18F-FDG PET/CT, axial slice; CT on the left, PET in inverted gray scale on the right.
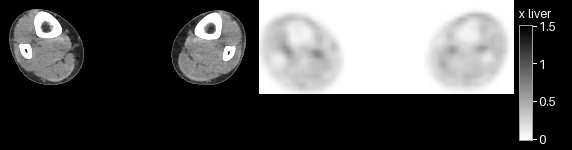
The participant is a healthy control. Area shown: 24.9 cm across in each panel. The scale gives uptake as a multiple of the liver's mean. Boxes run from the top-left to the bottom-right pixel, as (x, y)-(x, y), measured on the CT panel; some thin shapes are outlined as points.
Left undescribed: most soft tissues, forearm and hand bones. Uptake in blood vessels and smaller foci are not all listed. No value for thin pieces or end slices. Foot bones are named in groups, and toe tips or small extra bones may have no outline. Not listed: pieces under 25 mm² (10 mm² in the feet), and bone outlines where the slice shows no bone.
Lower legs.
[{"structure": "left fibula", "location": "(223, 46)-(235, 60)"}, {"structure": "right fibula", "location": "(19, 44)-(31, 58)"}, {"structure": "left tibia", "location": "(195, 12)-(221, 39)", "uptake": "mean uptake 0.1 times the liver's"}, {"structure": "right tibia", "location": "(34, 11)-(61, 38)", "uptake": "mean uptake 0.2 times the liver's"}]